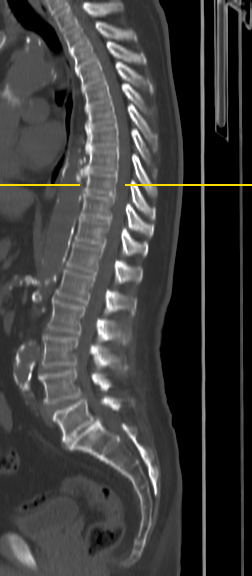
Sagittal CT along the spine; the yellow line, broken over the vertebra, marks the level of the next picture.
The line crosses the T9 vertebral body.
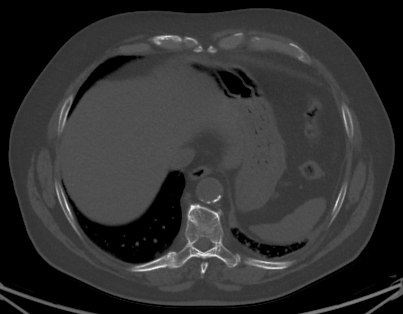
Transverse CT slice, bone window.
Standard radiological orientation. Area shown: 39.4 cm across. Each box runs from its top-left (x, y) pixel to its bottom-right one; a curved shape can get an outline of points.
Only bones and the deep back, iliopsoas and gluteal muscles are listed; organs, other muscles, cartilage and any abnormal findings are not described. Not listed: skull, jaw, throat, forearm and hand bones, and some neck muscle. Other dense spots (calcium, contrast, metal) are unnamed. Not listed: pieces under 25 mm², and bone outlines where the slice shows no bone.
Anatomy:
Part of T8: (201, 262) to (207, 272)
T9 vertebra: (173, 205) to (236, 267)
Left 6th rib: (295, 46) to (311, 64)
Left 7th rib: (343, 106) to (352, 141)
Left 8th rib: (329, 186) to (345, 225)
Left 9th rib: (236, 253) to (289, 268)
Right 7th rib: (58, 97) to (70, 135)
Right 8th rib: (56, 184) to (81, 239)
Right 9th rib: outline (172, 250) (176, 252) (169, 266) (143, 271) (131, 269) (154, 261)
Left deep back muscles: (209, 261) to (256, 283)
Right deep back muscles: (154, 261) to (198, 282)